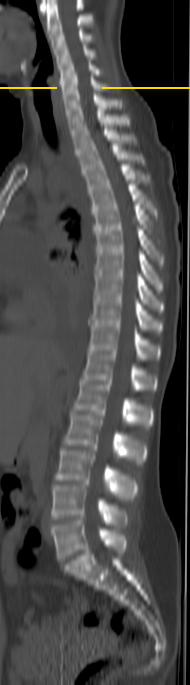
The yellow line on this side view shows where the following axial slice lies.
The line runs through the body of C6.
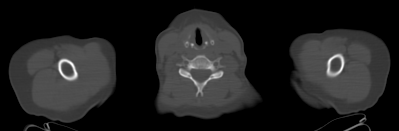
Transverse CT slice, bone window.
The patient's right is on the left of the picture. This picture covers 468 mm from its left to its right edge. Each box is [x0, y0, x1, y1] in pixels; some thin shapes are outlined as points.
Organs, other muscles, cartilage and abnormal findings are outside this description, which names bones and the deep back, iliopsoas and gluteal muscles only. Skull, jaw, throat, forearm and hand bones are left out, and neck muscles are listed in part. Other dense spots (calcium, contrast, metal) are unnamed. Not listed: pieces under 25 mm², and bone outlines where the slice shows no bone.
The C6 vertebra is at outline 198,55 203,55 210,61 220,58 218,62 223,66 218,69 222,74 210,79 203,86 202,95 196,95 196,85 190,78 179,73 183,68 177,64 182,62 183,56 191,60. Left humerus: [327, 53, 344, 77]. Right humerus at [58, 58, 77, 80]. The left deep back muscles (part) are at [206, 86, 218, 97]. The right deep back muscles (part) are at [177, 86, 190, 96].